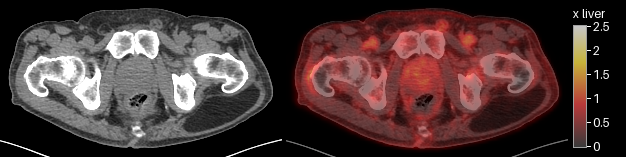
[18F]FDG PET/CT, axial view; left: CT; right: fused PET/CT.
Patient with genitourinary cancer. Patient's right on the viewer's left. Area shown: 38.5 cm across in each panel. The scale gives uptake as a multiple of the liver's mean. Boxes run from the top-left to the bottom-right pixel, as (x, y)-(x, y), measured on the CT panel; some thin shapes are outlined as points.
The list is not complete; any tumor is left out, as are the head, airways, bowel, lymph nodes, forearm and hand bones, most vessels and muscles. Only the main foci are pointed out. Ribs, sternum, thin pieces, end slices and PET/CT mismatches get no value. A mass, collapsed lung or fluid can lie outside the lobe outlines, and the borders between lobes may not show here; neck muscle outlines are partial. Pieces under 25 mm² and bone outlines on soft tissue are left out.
The slice passes through the pelvis.
Anatomy and uptake:
Right femoral vein: (85, 38)-(93, 44)
Left gluteus maximus: (152, 118)-(186, 138); mean uptake 0.4 times the liver's
Right gluteus maximus: outline (24, 94) (47, 98) (80, 116) (103, 121) (117, 128) (121, 136) (111, 138) (70, 124) (33, 106); mean uptake 0.3 times the liver's
Left iliopsoas: (194, 35)-(216, 49); mean uptake 0.4 times the liver's
Right iliopsoas: (58, 37)-(78, 51); mean uptake 0.4 times the liver's
Left ischium: (171, 73)-(196, 109); mean uptake 0.5 times the liver's
Left pubic bone: (134, 29)-(158, 58); mean uptake 0.6 times the liver's
Right ischium: (73, 65)-(100, 109); mean uptake 0.5 times the liver's
Right pubic bone: (107, 30)-(133, 58); mean uptake 0.6 times the liver's
Coccyx or lowest sacrum: (133, 126)-(142, 136)
Left femur: (193, 53)-(247, 93); mean uptake 0.4 times the liver's
Right femur: (24, 55)-(85, 96); mean uptake 0.4 times the liver's